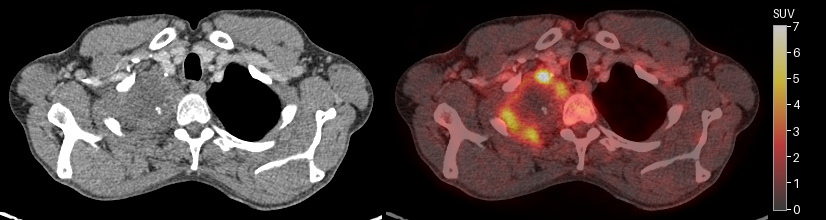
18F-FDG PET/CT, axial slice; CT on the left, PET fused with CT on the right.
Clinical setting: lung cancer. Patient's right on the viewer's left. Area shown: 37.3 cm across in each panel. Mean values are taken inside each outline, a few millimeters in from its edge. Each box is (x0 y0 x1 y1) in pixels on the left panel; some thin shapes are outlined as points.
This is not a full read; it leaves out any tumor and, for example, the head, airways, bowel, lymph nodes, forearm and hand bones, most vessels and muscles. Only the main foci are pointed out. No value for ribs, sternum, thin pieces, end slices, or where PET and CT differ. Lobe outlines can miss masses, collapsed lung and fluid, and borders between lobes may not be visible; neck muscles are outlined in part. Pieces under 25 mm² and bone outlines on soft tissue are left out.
Level of the thoracic inlet.
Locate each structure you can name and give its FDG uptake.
Left upper lobe, (207 66 278 140), SUVmean 0.4. The left thyroid lobe is at (193 45 213 63). Right thyroid lobe at (172 47 185 61). The left deep back muscles are at (201 143 228 166), SUVmean 0.9. Right deep back muscles (158 140 191 165): SUVmean 1.0. Left clavicle, (210 31 232 48), SUVmean 1.1. Right clavicle (149 28 175 49): SUVmean 0.8. Left scapula outline 330,108 335,115 323,123 313,155 315,166 323,173 319,180 310,180 309,164 304,158 289,159 279,166 257,172 270,162 303,152 315,135 317,111: SUVmean 0.8. Right scapula, outline 58,103 69,109 83,130 99,135 93,145 82,140 73,145 69,154 69,177 57,173 64,133 48,118 49,111, SUVmean 1.1. Vertebrae (parts of two levels), (176 95 209 123) and (202 129 211 132) and outline 176,130 186,133 190,138 200,138 202,133 212,132 212,136 205,139 198,147 195,168 192,168 192,147 186,140 176,136 and (215 138 228 149), SUVmean 2.8. Right ribs at (116 77 134 91) and (105 120 121 134). The left ribs are at (249 66 271 83) and (281 106 294 128) and outline 212,124 239,140 249,143 272,143 272,145 257,151 231,146 213,128.
There is a focus of increased uptake in the lower neck or upper chest, right of the midline (peak above SUV 7, the top of the scale), at (148 69 166 84). A focus of increased uptake lies in the lower neck or upper chest, right of the midline, next to a right rib, at (115 108 133 131); peak SUV 5.4 in this picture. Focal uptake in the lower neck or upper chest, right of the midline, at (137 128 152 142): peak SUV 5.2 in this picture. There is a focus of increased uptake in the lower neck or upper chest, right of the midline (peak SUV 4.5 in this picture), at (170 83 180 96).